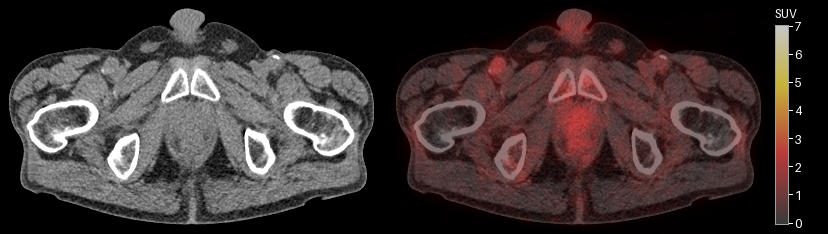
18F-FDG PET/CT, transverse slice; left: CT; right: fused PET/CT.
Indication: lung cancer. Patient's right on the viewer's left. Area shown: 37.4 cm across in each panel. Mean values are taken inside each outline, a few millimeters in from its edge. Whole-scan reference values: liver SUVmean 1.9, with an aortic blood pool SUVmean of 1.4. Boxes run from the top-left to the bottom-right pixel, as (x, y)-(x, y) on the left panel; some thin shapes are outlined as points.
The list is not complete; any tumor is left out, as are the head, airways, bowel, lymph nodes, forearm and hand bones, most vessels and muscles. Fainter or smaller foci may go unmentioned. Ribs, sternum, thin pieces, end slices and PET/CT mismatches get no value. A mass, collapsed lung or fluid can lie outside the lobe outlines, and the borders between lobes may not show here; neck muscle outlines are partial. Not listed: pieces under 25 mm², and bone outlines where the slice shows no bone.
The slice passes through the pelvis.
[{"structure": "right femoral artery", "location": "(107, 61)-(114, 69)"}, {"structure": "left gluteus maximus", "location": "(207, 160)-(355, 211)", "uptake": "SUVmean 0.4"}, {"structure": "right gluteus maximus", "location": "(29, 158)-(175, 211)", "uptake": "SUVmean 0.4"}, {"structure": "left iliopsoas", "location": "(278, 73)-(306, 94)", "uptake": "SUVmean 0.5"}, {"structure": "right iliopsoas", "location": "(78, 73)-(105, 97)", "uptake": "SUVmean 0.7"}, {"structure": "left ischium", "location": "(244, 129)-(274, 174)", "uptake": "SUVmean 0.5"}, {"structure": "left pubic bone", "location": "(190, 66)-(218, 102)", "uptake": "SUVmean 1.5"}, {"structure": "right ischium", "location": "(107, 133)-(138, 179)", "uptake": "SUVmean 0.9"}, {"structure": "right pubic bone", "location": "(161, 67)-(188, 102)", "uptake": "SUVmean 1.4"}, {"structure": "left femur", "location": "(283, 101)-(353, 155)", "uptake": "SUVmean 0.3"}, {"structure": "right femur", "location": "(27, 99)-(98, 152)", "uptake": "SUVmean 0.3"}]